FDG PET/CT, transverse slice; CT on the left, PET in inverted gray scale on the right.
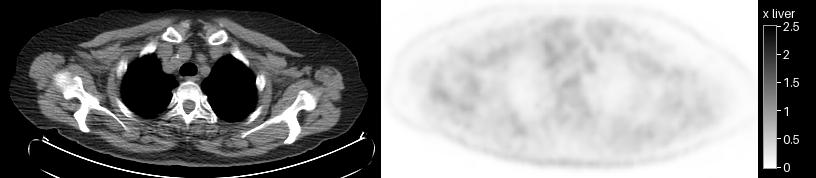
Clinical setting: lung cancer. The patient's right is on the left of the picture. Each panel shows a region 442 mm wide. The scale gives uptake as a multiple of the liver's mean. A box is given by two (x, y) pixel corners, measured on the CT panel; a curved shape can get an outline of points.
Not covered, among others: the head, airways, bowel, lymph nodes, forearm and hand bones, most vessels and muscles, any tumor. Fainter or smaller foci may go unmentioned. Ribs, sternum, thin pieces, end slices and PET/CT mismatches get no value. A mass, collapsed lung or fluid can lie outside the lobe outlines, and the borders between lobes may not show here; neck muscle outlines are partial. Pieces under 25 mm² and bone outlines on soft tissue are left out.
The slice passes through the thoracic inlet.
Left upper lobe, (202, 57)-(255, 121), mean uptake 0.2 times the liver's. The right upper lobe is at (123, 55)-(177, 117), mean uptake 0.2 times the liver's. Left deep back muscles (191, 119)-(215, 140): mean uptake 0.4 times the liver's. Right deep back muscles (158, 117)-(184, 138): mean uptake 0.3 times the liver's. Left clavicle at (209, 30)-(227, 44). The right clavicle is at (161, 27)-(181, 41). Left humerus at (308, 91)-(317, 105). Right humerus: (55, 73)-(73, 94). Left scapula outline (301, 91) (309, 94) (313, 107) (297, 112) (295, 117) (301, 131) (293, 141) (286, 142) (289, 126) (284, 121) (250, 131) (275, 118) (294, 102): mean uptake 0.4 times the liver's. The right scapula is at outline (74, 77) (81, 80) (87, 93) (98, 98) (101, 108) (91, 107) (86, 113) (84, 123) (87, 130) (79, 127) (74, 116) (81, 106) (80, 101) (65, 96) (71, 90) (70, 83), mean uptake 0.4 times the liver's. Vertebrae (parts of two levels): (177, 82)-(201, 98) and outline (180, 98) (183, 99) (181, 108) (187, 115) (196, 106) (193, 99) (198, 99) (200, 107) (209, 114) (211, 122) (203, 117) (196, 117) (187, 123) (180, 114) (166, 118) (166, 114) (177, 105). Right ribs at (140, 44)-(154, 56) and (117, 61)-(125, 76) and (169, 95)-(176, 106) and (118, 100)-(131, 117). Left ribs: (234, 49)-(247, 64) and (256, 76)-(264, 90) and (201, 96)-(216, 120) and (247, 108)-(260, 123).